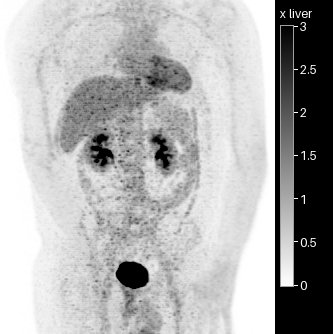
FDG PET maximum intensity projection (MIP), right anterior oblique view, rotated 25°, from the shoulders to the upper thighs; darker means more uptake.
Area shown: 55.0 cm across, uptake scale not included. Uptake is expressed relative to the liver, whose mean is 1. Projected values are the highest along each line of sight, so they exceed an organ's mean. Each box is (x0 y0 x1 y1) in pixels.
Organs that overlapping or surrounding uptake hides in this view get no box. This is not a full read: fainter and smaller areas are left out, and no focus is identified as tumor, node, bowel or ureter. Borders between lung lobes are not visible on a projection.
Heart, (114 48 193 96), peak above 3 times the liver's mean, the top of the scale. The liver is at (59 73 168 154), projected value about 1.4 x the liver's mean. The left kidney is at (144 120 179 177), peak above 3 times the liver's mean, the top of the scale. Right kidney, (80 117 117 173), peak above 3 times the liver's mean, the top of the scale. Urinary bladder (114 260 150 290): peak above 3 times the liver's mean, the top of the scale.